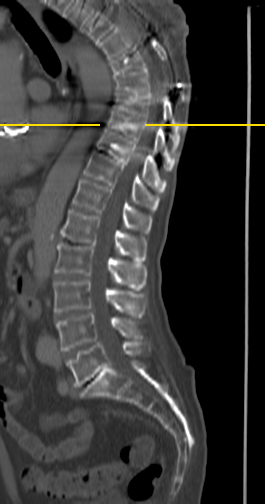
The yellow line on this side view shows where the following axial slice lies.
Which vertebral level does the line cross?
The slice is at T9.
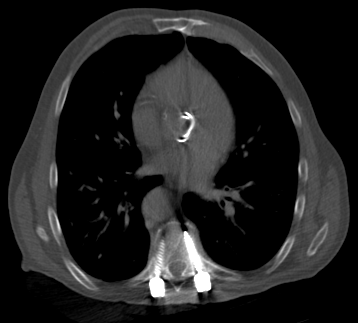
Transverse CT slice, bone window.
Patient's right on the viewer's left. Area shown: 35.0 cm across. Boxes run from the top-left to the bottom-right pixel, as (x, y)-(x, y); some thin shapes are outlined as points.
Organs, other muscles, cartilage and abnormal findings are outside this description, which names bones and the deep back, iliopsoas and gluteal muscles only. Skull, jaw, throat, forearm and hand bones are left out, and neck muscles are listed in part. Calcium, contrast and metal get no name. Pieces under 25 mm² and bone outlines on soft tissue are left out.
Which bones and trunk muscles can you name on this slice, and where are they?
Structures:
Part of T8: (173, 284)-(181, 289)
T9 vertebra: (152, 221)-(197, 279)
Sternum: (153, 17)-(191, 33)
Left scapula: (308, 223)-(327, 255)
Right scapula: (37, 226)-(48, 240)
Right deep back muscles: (138, 295)-(151, 303)
Right ribs: (55, 75)-(69, 116) and (50, 163)-(57, 188) and (49, 207)-(60, 245) and outline (64, 260) (74, 264) (97, 287) (97, 290) (90, 290) (73, 276) and (133, 266)-(148, 283)
Left ribs: (241, 50)-(271, 74) and (289, 101)-(300, 126) and (298, 160)-(306, 182) and (295, 195)-(303, 219) and (266, 237)-(293, 273) and (209, 262)-(239, 278)